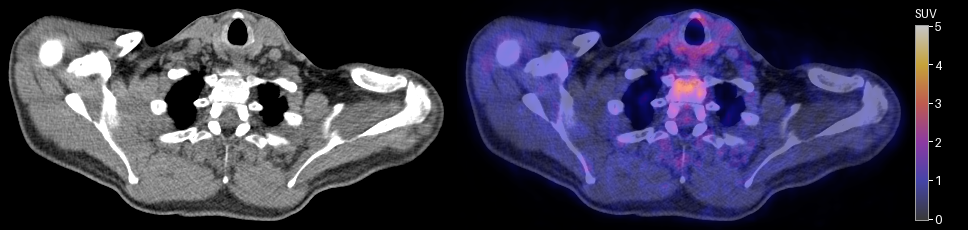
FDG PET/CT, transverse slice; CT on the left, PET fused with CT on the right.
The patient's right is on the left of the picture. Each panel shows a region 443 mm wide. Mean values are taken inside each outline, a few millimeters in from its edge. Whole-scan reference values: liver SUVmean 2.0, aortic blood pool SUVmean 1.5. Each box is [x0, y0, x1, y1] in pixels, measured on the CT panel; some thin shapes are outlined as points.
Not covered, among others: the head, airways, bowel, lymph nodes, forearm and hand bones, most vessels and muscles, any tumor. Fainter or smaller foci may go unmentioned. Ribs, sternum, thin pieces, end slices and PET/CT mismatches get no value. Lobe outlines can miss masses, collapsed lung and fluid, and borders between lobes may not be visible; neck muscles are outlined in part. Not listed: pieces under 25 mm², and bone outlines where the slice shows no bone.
Level of the thoracic inlet.
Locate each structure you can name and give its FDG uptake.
[{"structure": "left upper lobe", "location": "[262, 85, 285, 124]"}, {"structure": "right upper lobe", "location": "[166, 76, 201, 125]"}, {"structure": "left thyroid lobe", "location": "[251, 37, 261, 55]"}, {"structure": "right thyroid lobe", "location": "[213, 32, 220, 50]"}, {"structure": "left deep back muscles", "location": "[232, 140, 261, 176]", "uptake": "SUVmean about 1.0"}, {"structure": "right deep back muscles", "location": "[188, 139, 221, 175]", "uptake": "SUVmean about 1.1"}, {"structure": "left clavicle", "location": "[351, 68, 405, 91]", "uptake": "SUVmean about 0.6"}, {"structure": "right clavicle", "location": "[115, 32, 141, 55]", "uptake": "SUVmean about 0.7"}, {"structure": "right humerus", "location": "[36, 37, 67, 69]", "uptake": "SUVmean about 1.1"}, {"structure": "left scapula", "location": "outline 406,81 426,91 429,106 419,120 339,144 309,162 289,186 310,156 326,144 324,136 317,133 325,130 325,119 335,105 339,111 329,127 342,139 349,140 391,117 399,109 407,96", "uptake": "SUVmean about 0.6"}, {"structure": "right scapula", "location": "outline 97,49 108,56 111,73 105,85 112,91 116,109 125,115 120,118 123,125 112,134 129,155 128,162 136,177 134,183 130,182 123,161 110,149 95,125 65,99 66,95 78,94 88,112 96,119 99,117 102,95 98,77 77,77 65,72 73,59", "uptake": "SUVmean about 1.0"}, {"structure": "vertebrae (parts of four levels)", "location": "[218, 68, 239, 75] and [212, 79, 248, 102] and [211, 103, 222, 118] and [237, 105, 248, 119] and [209, 122, 219, 133] and [235, 123, 248, 135] and [191, 131, 210, 142] and [246, 134, 264, 147]", "uptake": "SUVmean about 2.6"}, {"structure": "right ribs", "location": "[169, 69, 187, 79] and [205, 76, 214, 83] and [194, 96, 211, 105] and [152, 100, 165, 113] and [162, 128, 197, 141]"}, {"structure": "left ribs", "location": "[274, 79, 296, 90] and [250, 80, 260, 83] and [248, 102, 261, 109] and [285, 112, 301, 124] and [261, 136, 284, 144]"}]